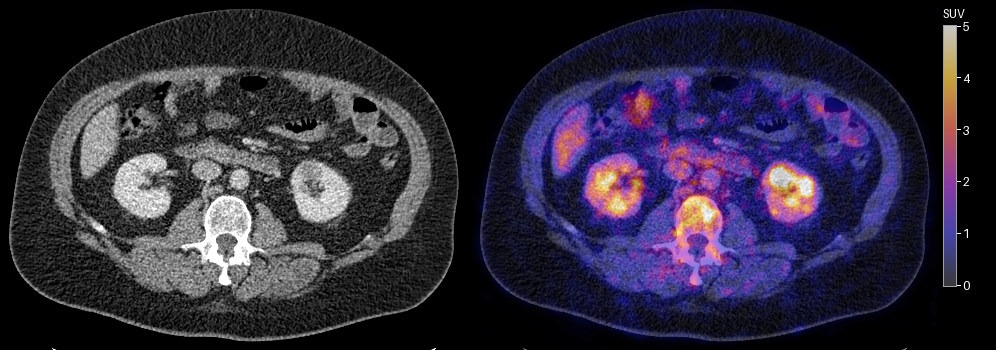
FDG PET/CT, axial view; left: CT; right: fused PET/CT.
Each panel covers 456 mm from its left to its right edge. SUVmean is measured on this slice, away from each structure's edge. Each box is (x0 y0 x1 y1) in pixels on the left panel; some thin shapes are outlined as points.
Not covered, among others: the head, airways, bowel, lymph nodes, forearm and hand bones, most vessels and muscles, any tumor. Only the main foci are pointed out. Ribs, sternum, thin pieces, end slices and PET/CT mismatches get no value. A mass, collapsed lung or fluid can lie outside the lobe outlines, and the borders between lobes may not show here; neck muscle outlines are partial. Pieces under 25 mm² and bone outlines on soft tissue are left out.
The slice passes through the abdomen.
Structures:
Left kidney: (291 159 350 221); mean SUV 3.8
Right kidney: (112 153 170 217); mean SUV 3.2
Liver: (80 104 118 178); mean SUV 2.2
Pancreas: (205 139 236 154)
Aorta: (229 168 248 189); mean SUV 1.8
IVC: (192 159 221 180); mean SUV 2.3
Left paraspinal muscles: (234 255 311 297); mean SUV 0.9
Right paraspinal muscles: (134 253 216 294); mean SUV 1.2
Left psoas muscle: (254 204 284 244); mean SUV 1.1
Right psoas muscle: (169 202 201 241); mean SUV 1.1
Vertebrae (parts of two levels): (181 197 265 263) and (210 252 229 285) and (230 253 240 263); mean SUV 3.5
Right rib: (92 221 102 229)
Increased uptake in or close to the left kidney lies at (299 166 340 195) and (316 197 324 204); brightest of these: peak above the display maximum of SUV 5. On PET there is increased uptake at (127 173 143 187) and (140 199 153 209), in or next to the right kidney (highest among them: peak above the display maximum of SUV 5).